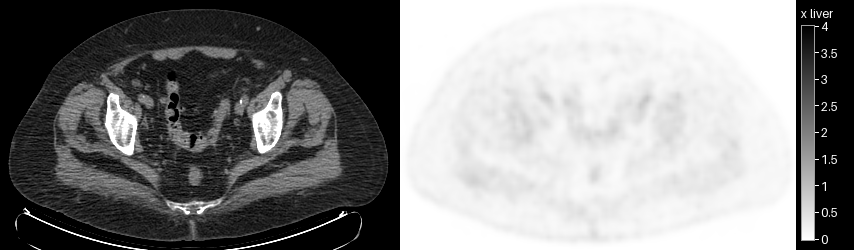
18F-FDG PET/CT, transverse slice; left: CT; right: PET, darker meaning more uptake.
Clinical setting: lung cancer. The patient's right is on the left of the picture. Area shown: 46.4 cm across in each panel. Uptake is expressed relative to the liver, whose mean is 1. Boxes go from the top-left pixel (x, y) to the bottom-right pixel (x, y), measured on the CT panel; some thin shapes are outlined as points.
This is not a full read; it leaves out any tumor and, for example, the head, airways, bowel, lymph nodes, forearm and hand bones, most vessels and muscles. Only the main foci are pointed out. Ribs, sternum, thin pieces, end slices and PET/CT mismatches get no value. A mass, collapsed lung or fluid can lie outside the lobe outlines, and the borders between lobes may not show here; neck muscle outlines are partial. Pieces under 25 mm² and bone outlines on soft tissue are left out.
The slice passes through the pelvis.
| Structure | Location | Uptake |
|---|---|---|
| left external iliac artery | (240, 95) to (248, 104) | - |
| right external iliac artery | (138, 95) to (144, 102) | - |
| left external iliac vein | (235, 103) to (244, 114) | - |
| right external iliac vein | (144, 97) to (153, 108) | - |
| left gluteus maximus | outline (328, 146) (334, 147) (338, 156) (339, 168) (334, 175) (288, 192) (260, 198) (238, 209) (225, 206) (226, 200) (238, 188) (314, 157) | about 0.3 x liver |
| right gluteus maximus | outline (62, 151) (88, 167) (146, 187) (164, 203) (165, 208) (155, 211) (67, 184) (58, 174) (58, 156) | about 0.4 x liver |
| left gluteus medius | (292, 91) to (328, 149) | about 0.3 x liver |
| right gluteus medius | (58, 95) to (91, 151) | about 0.3 x liver |
| left gluteus minimus | (279, 90) to (301, 146) | about 0.2 x liver |
| right gluteus minimus | (85, 91) to (111, 146) | about 0.4 x liver |
| left iliopsoas muscle | outline (280, 76) (285, 77) (284, 85) (270, 95) (262, 108) (250, 113) (247, 108) (250, 100) | about 0.3 x liver |
| right iliopsoas muscle | outline (106, 81) (118, 87) (138, 105) (137, 116) (130, 115) (122, 107) (118, 98) (106, 87) | about 0.3 x liver |
| left iliac bone and acetabulum | (253, 92) to (282, 152) | about 0.5 x liver |
| right iliac bone and acetabulum | (105, 94) to (136, 154) | about 0.6 x liver |
| sacrum | (167, 199) to (220, 213) | - |